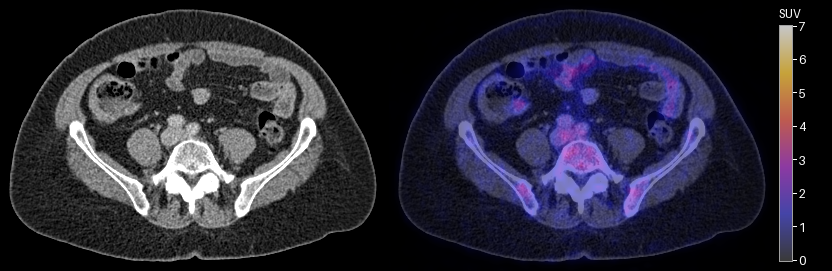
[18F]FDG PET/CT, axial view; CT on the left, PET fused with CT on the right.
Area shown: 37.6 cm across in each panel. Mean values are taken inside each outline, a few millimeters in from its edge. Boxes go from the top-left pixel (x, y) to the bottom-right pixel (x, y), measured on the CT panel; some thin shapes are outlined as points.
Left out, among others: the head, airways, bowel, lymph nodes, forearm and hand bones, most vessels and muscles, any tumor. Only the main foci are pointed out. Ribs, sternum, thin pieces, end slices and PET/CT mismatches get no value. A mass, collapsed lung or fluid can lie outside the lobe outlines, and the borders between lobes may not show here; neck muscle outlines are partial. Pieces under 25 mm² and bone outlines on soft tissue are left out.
Pelvis.
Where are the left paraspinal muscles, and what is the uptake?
At (199, 196) to (230, 226); mean SUV 0.7.
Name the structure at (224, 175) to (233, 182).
Sacrum.
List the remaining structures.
Left iliac bone: outline (306, 117) (313, 120) (316, 128) (313, 139) (293, 162) (257, 190) (247, 213) (238, 217) (235, 201) (240, 196) (241, 184) (265, 174) (289, 156) (297, 145) (301, 121); mean SUV 1.6
Left psoas muscle: (219, 129) to (253, 161); mean SUV 0.7
Right paraspinal muscles: (153, 193) to (187, 228); mean SUV 0.9
Right iliacus muscle: (100, 153) to (129, 172)
Right iliac bone: outline (76, 120) (82, 124) (88, 145) (95, 154) (115, 171) (141, 184) (148, 203) (145, 216) (135, 209) (126, 190) (71, 136) (69, 124); mean SUV 1.6
Left common iliac vein: (177, 130) to (190, 138)
Right common iliac artery: (167, 115) to (184, 128)
Right psoas muscle: (128, 130) to (159, 164); mean SUV 0.7
Left gluteus medius: outline (314, 139) (320, 141) (321, 152) (309, 177) (280, 200) (266, 206) (254, 206) (260, 190) (280, 175); mean SUV 0.6
Left iliacus muscle: outline (296, 130) (295, 141) (280, 160) (263, 171) (253, 172) (260, 164) (269, 161) (277, 153) (286, 149)
Right gluteus medius: outline (70, 141) (126, 192) (129, 198) (126, 203) (90, 188) (70, 168) (65, 154); mean SUV 0.7
Left common iliac artery: (187, 122) to (199, 134)
Vertebra: (155, 140) to (225, 179) and outline (205, 177) (214, 191) (195, 197) (191, 213) (188, 201) (179, 193) (171, 193) (169, 190) (175, 180) (180, 178) (191, 192); mean SUV 2.2
Right common iliac vein: (160, 127) to (176, 146); mean SUV 1.9